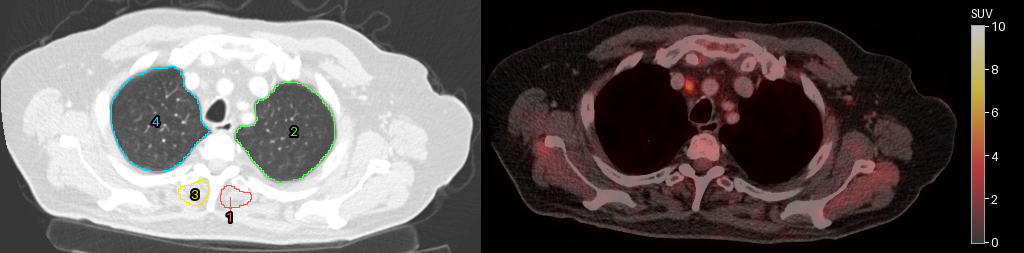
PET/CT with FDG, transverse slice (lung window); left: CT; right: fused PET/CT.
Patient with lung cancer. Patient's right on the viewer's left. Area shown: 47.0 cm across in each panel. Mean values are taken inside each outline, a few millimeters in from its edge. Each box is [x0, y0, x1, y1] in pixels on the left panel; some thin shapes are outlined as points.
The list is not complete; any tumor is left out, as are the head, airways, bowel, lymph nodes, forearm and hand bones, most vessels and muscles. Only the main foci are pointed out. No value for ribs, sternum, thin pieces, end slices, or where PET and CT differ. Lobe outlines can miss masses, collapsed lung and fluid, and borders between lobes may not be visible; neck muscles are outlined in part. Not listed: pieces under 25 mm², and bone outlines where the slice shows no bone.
Thoracic level.
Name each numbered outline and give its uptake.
1: left deep back muscles, SUVmean about 0.6
2: left upper lobe, SUVmean about 0.4
3: right deep back muscles, SUVmean about 0.8
4: right upper lobe, SUVmean about 0.4
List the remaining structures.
Left clavicle: [256, 57, 271, 70]
Right clavicle: [201, 54, 212, 63]
Left scapula: outline 375,159 386,161 388,169 371,173 340,204 337,213 344,221 343,225 333,227 318,214 297,215 307,200 335,199 350,192; SUVmean about 1.1
Right scapula: outline 62,136 77,140 82,158 105,183 117,190 138,191 148,204 125,201 109,209 102,207 99,202 110,197 110,190 81,161 76,148 60,143; SUVmean about 0.9
Sternum: [203, 35, 265, 58]
Vertebrae (parts of two levels): [203, 134, 233, 159] and [195, 165, 207, 173] and outline 231,166 237,169 234,174 223,180 214,199 213,210 209,210 211,182 200,171 208,171 212,177 219,177 and [181, 172, 197, 184] and [232, 177, 247, 190]; SUVmean about 1.9
Right ribs: [169, 45, 194, 67] and [129, 52, 156, 73] and [97, 94, 108, 128] and outline 109,157 141,177 153,177 189,167 174,182 140,185 121,174
Left ribs: [277, 52, 299, 79] and outline 317,77 322,78 333,92 339,111 335,111 331,103 321,93 and outline 345,143 342,156 333,170 321,178 326,160 338,146 and outline 250,178 275,191 303,192 312,189 313,191 300,198 283,201 252,189 248,182
There is a focus of increased uptake in the chest, near the midline (peak SUV 5.3 in this picture), at [199, 80, 208, 92].